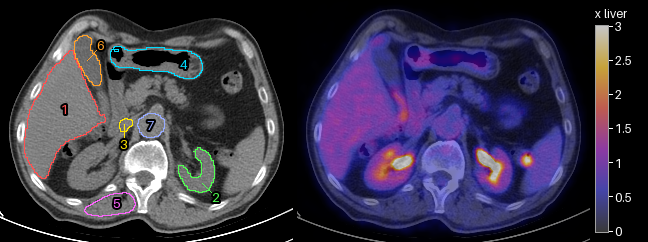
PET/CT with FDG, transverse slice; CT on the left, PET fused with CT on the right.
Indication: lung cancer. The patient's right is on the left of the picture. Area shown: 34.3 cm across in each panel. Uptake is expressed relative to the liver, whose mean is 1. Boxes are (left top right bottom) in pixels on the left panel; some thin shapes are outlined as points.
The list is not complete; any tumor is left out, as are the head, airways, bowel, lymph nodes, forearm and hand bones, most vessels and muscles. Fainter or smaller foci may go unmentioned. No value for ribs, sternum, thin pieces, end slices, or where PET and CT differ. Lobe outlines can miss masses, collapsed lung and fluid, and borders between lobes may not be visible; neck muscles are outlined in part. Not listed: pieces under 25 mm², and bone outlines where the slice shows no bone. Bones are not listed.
Abdomen.
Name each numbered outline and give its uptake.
1: liver, here 1.1 times the whole liver's mean
2: left kidney, about 1.3 x liver
3: IVC
4: stomach with its contents, about 0.8 x liver
5: right paraspinal muscles, about 0.3 x liver
6: gallbladder, about 0.5 x liver
7: aorta, about 0.8 x liver
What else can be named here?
Right kidney: (68 142 113 190); about 1.4 x liver
Pancreas: (124 74 186 105)
Spleen: (224 127 264 194); about 0.8 x liver
Portal or splenic vein: (137 90 159 102)
Left paraspinal muscles: (149 193 202 223); about 0.3 x liver
On PET there is increased uptake at (179 149 205 182), in or next to the left kidney (peak above the display maximum of 3 x liver). Increased uptake in or close to the right kidney lies at (83 167 88 176), (89 151 95 156) and (93 155 115 169); highest among them: peak above the display maximum of 3 x liver.
There is also increased uptake at (225 155 234 164) (peak above the display maximum of 3 x liver).